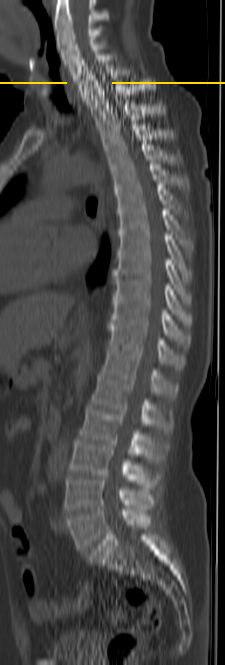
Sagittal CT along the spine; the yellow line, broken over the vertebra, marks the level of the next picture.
The line runs through the body of C6.
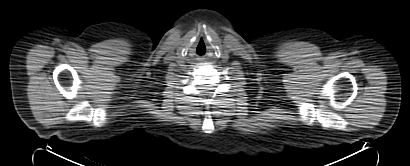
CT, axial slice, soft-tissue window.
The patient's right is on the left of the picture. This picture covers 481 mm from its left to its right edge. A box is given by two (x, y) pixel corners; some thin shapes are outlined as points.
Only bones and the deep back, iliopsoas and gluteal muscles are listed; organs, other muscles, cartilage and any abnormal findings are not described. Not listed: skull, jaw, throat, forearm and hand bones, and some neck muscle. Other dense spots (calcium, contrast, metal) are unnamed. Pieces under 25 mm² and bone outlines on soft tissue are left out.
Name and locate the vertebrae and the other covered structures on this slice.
C6 vertebra at (183, 67)-(229, 84) and (184, 87)-(196, 93). Part of C7 at (203, 119)-(213, 132) and (215, 84)-(229, 92) and (187, 87)-(193, 91). The left clavicle is at (301, 104)-(315, 121). Right clavicle: (94, 110)-(103, 123). Left humerus at (323, 72)-(356, 109). Right humerus at (53, 63)-(79, 97). The left scapula is at (315, 104)-(345, 127). Right scapula: (68, 103)-(93, 119). Left deep back muscles (part): (214, 97)-(232, 121). Right deep back muscles (part) at (177, 97)-(198, 120).